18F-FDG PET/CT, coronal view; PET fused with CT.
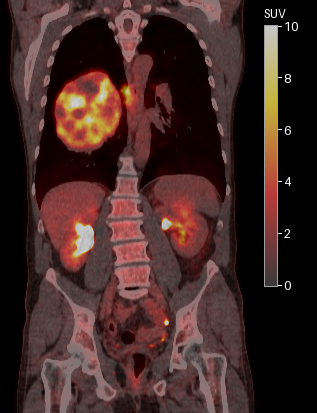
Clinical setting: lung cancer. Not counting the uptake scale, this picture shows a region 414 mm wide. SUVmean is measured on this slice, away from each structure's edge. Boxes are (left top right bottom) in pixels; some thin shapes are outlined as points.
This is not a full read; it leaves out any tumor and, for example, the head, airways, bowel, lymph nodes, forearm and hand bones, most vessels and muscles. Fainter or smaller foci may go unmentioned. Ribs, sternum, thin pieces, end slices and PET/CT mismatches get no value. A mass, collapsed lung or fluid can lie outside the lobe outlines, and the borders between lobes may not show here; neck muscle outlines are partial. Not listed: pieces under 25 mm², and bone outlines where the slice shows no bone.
The plane lies in the middle of the trunk.
[{"structure": "left kidney", "location": "(158 207 207 257)", "uptake": "SUVmean 2.4"}, {"structure": "right kidney", "location": "(59 214 95 271)", "uptake": "SUVmean 9.4"}, {"structure": "liver", "location": "(42 183 103 249)", "uptake": "SUVmean 2.1"}, {"structure": "left lower lobe", "location": "(141 86 224 198) and (145 72 163 106)", "uptake": "SUVmean 0.5"}, {"structure": "right lower lobe", "location": "outline 57,84 61,84 61,85 59,86 58,88 58,90 56,91 53,97 53,101 52,102 52,119 54,123 53,125 53,133 55,135 56,138 58,139 58,141 59,143 61,144 63,148 63,150 65,151 66,153 73,153 74,155 77,155 78,156 91,156 92,155 94,155 95,153 99,153 103,148 107,148 108,147 108,144 110,144 111,143 111,142 113,140 113,139 115,138 116,135 119,131 119,123 120,121 122,120 122,118 123,117 123,114 124,113 123,111 123,109 125,109 125,113 123,114 123,117 125,121 125,140 123,142 120,148 120,150 118,153 118,155 116,156 116,173 114,174 114,177 113,178 113,187 112,187 111,189 111,188 110,187 108,187 107,185 102,184 101,182 96,182 95,180 67,180 66,182 60,182 59,184 55,184 54,185 51,185 50,187 49,187 48,189 46,190 42,198 40,200 40,203 39,204 39,206 38,205 38,202 37,201 37,193 35,192 35,174 37,173 37,158 38,157 38,153 39,152 39,148 40,147 40,142 41,141 41,137 43,133 43,128 44,127 44,123 45,122 45,109 46,108 46,102 47,101 47,95 48,94 48,90 49,89 49,86 56,86 and (109 67 125 87)", "uptake": "SUVmean 0.6"}, {"structure": "left upper lobe", "location": "(138 16 209 97)", "uptake": "SUVmean 0.3"}, {"structure": "right upper lobe", "location": "(49 19 121 85)", "uptake": "SUVmean 0.3"}, {"structure": "spleen", "location": "(154 174 219 215)", "uptake": "SUVmean 1.6"}, {"structure": "aorta", "location": "(134 114 150 166) and (133 54 152 96)", "uptake": "SUVmean 1.5"}, {"structure": "left iliac vein", "location": "(149 281 165 307)", "uptake": "SUVmean 1.8"}, {"structure": "right iliac vein", "location": "(104 283 114 301)"}, {"structure": "pulmonary artery", "location": "(158 84 171 106)", "uptake": "SUVmean 1.5"}, {"structure": "left deep back muscles", "location": "(132 0 147 10)"}, {"structure": "right deep back muscles", "location": "(104 0 121 15)", "uptake": "SUVmean 0.8"}, {"structure": "left gluteus medius", "location": "(205 272 237 347)", "uptake": "SUVmean 0.6"}, {"structure": "right gluteus medius", "location": "(28 281 59 363)", "uptake": "SUVmean 0.6"}, {"structure": "left gluteus minimus", "location": "(196 301 218 349)", "uptake": "SUVmean 0.7"}, {"structure": "right gluteus minimus", "location": "outline 61,304 67,306 72,316 71,335 64,349 46,356 48,351 52,350 56,345 60,336 63,324", "uptake": "SUVmean 0.7"}, {"structure": "left iliopsoas", "location": "outline 143,200 145,200 153,214 176,262 176,289 181,290 188,281 193,281 200,272 204,271 204,280 198,291 194,293 186,305 176,310 172,307 170,301 172,290 155,277 153,258 148,249 148,235 143,226 145,217 142,210", "uptake": "SUVmean 0.6"}, {"structure": "right iliopsoas", "location": "outline 103,206 107,209 103,222 107,228 108,243 111,250 110,270 105,284 97,290 94,307 88,308 76,303 57,282 56,276 61,274 79,288 87,287 83,272 94,240 98,216", "uptake": "SUVmean 0.6"}, {"structure": "left ilium and acetabulum", "location": "outline 209,260 213,262 216,270 201,293 195,311 196,328 201,336 201,342 191,345 183,351 185,368 173,368 169,372 169,362 176,331 176,315 179,309 193,301 195,295 200,291 206,280", "uptake": "SUVmean 1.3"}, {"structure": "left inferior pubic (ischiopubic) ramus and ischium", "location": "(153 380 165 394)", "uptake": "SUVmean 1.2"}, {"structure": "right ilium, acetabulum and ischium", "location": "outline 48,269 52,269 57,284 67,293 71,300 79,306 89,309 93,315 91,333 100,375 115,392 110,400 104,400 98,396 96,391 98,385 94,376 83,372 78,355 68,349 68,344 73,335 75,318 64,295 57,291 46,278", "uptake": "SUVmean 1.3"}, {"structure": "sacrum", "location": "(119 288 146 298)", "uptake": "SUVmean 1.4"}, {"structure": "left femur", "location": "(182 343 227 412)", "uptake": "SUVmean 0.8"}, {"structure": "right femur", "location": "(42 353 81 412)", "uptake": "SUVmean 0.7"}, {"structure": "left scapula", "location": "(180 0 220 22)", "uptake": "SUVmean 1.2"}, {"structure": "right scapula", "location": "outline 65,4 67,4 65,15 51,20 42,33 26,97 24,92 25,63 29,47 40,32 43,12 46,9 60,9", "uptake": "SUVmean 0.9"}, {"structure": "vertebrae (parts of 11 levels)", "location": "(123 0 130 8) and (143 5 149 11) and (104 9 108 13) and (115 11 139 20) and (115 21 138 38) and (119 40 137 53) and (123 54 132 61) and (119 156 135 173) and (113 178 138 196) and (108 199 140 217) and (109 220 143 240) and (113 241 147 264) and (115 265 149 287)", "uptake": "SUVmean 2.3"}, {"structure": "right ribs", "location": "(108 23 114 29) and (62 26 70 34) and (115 35 117 41) and (52 40 58 50) and (47 56 52 68) and (43 76 48 85) and (41 97 45 106) and (39 120 43 129) and (35 146 37 157) and (32 183 34 194) and (38 221 42 231)"}, {"structure": "left ribs", "location": "(159 9 167 11) and (140 19 146 25) and (187 25 195 32) and (199 40 205 50) and (205 56 210 66) and (208 77 213 87) and (211 98 216 110) and (217 125 222 134) and (222 151 225 162) and (226 185 229 194) and (218 221 222 226)"}]
Increased uptake in or close to the left kidney lies at (161 209 193 243); peak above SUV 10, the top of the scale. On PET there is increased uptake at (68 218 93 263), in or next to the right kidney (peak above SUV 10, the top of the scale).
Increased uptake in the chest, right of the midline, next to the right lower lobe and the right upper lobe covers (54 70 136 148) (peak above SUV 10, the top of the scale).
There is also increased uptake at (164 320 168 324) and (161 336 164 340) (brightest of these: peak above SUV 10, the top of the scale), outside the named organs. Uptake is also increased at (150 344 153 345) (peak SUV 5.4 in this picture).